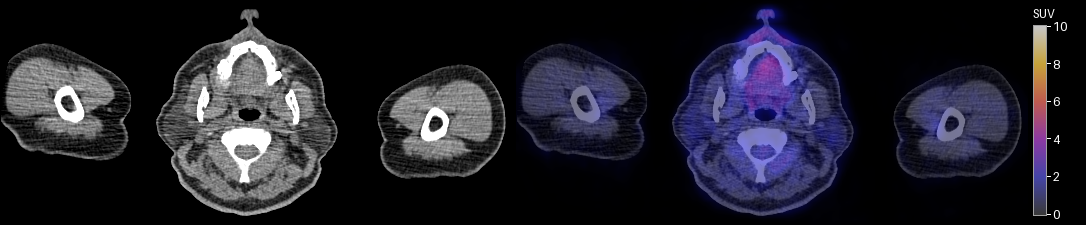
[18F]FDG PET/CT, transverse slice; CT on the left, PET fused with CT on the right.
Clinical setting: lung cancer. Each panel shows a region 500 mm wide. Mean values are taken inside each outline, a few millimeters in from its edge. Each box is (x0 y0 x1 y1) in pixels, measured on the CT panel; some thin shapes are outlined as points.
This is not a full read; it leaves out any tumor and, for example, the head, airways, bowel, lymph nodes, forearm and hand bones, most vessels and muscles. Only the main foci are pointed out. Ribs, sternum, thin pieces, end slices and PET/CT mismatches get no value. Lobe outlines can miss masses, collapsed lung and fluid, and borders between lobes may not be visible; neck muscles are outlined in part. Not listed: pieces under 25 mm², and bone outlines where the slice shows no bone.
Level of the upper cervical spine.
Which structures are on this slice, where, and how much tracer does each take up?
[{"structure": "left humerus", "location": "(421 108 447 141)", "uptake": "SUVmean about 0.7"}, {"structure": "right humerus", "location": "(55 86 83 122)", "uptake": "SUVmean about 0.7"}, {"structure": "cervical vertebrae (parts of two levels)", "location": "(226 129 270 151) and (221 133 230 143) and (235 157 254 180)", "uptake": "SUVmean about 1.6"}]
A focus of increased uptake lies at the level of the upper neck, over 4 cm in front of the spine, near the midline, at (228 55 272 110); peak SUV 4.2 in this picture. There is a focus of increased uptake at the level of the upper neck, over 4 cm in front of the spine, near the midline (peak SUV 3.6 in this picture), at (232 28 255 44). A focus of increased uptake lies at the level of the upper neck, over 4 cm in front of the spine, at (259 35 271 45); peak SUV 3.1 in this picture. There is a focus of increased uptake at the level of the upper neck, over 4 cm in front of the spine, near the midline (peak SUV 2.8 in this picture), at (249 11 254 15).